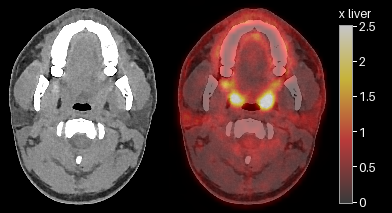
PET/CT with FDG, transverse slice; CT on the left, PET fused with CT on the right.
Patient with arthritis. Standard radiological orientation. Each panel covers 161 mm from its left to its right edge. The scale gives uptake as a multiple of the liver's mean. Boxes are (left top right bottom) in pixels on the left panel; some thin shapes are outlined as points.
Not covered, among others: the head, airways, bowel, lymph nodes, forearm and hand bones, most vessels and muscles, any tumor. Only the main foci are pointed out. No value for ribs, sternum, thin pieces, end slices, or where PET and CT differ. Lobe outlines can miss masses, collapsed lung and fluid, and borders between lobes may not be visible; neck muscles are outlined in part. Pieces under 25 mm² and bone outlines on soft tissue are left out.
Level of the upper cervical spine.
Cervical vertebra (62 118 98 140) and (76 153 81 163): mean uptake 0.4 times the liver's.
There is a focus of increased uptake at the level of the upper neck, left of the midline, in front of the spine (peak above 2.5 times the liver's mean, the top of the scale), at (88 89 105 109). Focal uptake at the level of the upper neck, right of the midline, in front of the spine, at (59 90 76 106): peak above 2.5 times the liver's mean, the top of the scale. There is a focus of increased uptake at the level of the upper neck, right of the midline, in front of the spine (peak uptake 1.8 times the liver's mean), at (53 81 64 87).